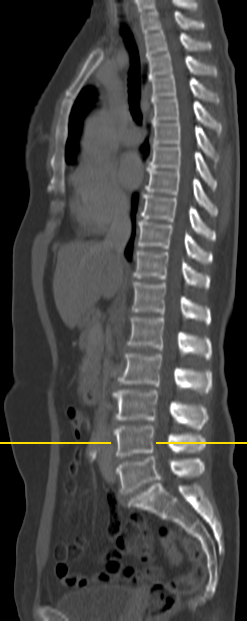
Sagittal CT along the spine; the yellow line, broken over the vertebra, marks the level of the next picture.
The line runs through the body of L4.
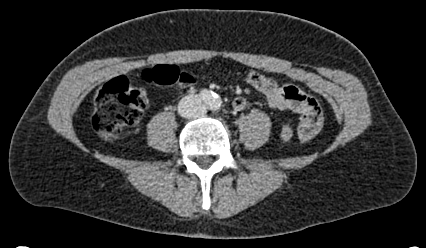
CT, axial slice, soft-tissue window.
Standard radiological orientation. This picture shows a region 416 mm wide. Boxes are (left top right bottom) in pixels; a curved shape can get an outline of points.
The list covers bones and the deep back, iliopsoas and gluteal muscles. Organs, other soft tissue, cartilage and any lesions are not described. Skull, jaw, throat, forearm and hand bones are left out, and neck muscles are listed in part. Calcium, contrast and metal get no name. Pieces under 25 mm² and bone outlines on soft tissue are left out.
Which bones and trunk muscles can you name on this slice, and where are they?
| Structure | Location |
|---|---|
| L4 | (179 118 235 208) |
| left paraspinal muscles | (213 164 278 216) |
| right paraspinal muscles | (130 170 200 214) |
| left psoas muscle | (238 112 269 148) |
| right psoas muscle | (148 110 175 151) |